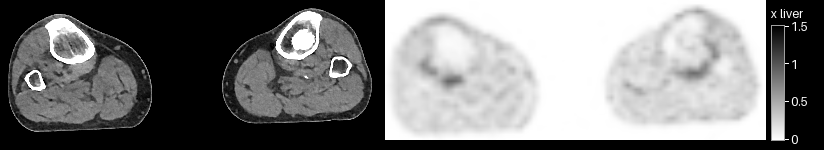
[18F]FDG PET/CT, axial slice; CT on the left, PET in inverted gray scale on the right.
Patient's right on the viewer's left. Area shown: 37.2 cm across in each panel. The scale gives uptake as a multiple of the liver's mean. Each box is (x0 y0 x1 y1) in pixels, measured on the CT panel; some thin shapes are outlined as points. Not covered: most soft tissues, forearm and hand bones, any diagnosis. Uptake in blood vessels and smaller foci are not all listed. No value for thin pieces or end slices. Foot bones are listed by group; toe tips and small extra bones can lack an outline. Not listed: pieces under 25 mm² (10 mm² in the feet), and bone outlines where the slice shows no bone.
The slice passes through the lower legs.
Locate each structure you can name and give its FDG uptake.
Left fibula, (329 55 351 77), about 0.1 x liver. Right fibula (25 69 44 90): about 0.2 x liver. The left tibia is at (276 11 322 59), about 0.1 x liver. Right tibia (45 17 95 64): about 0.1 x liver.